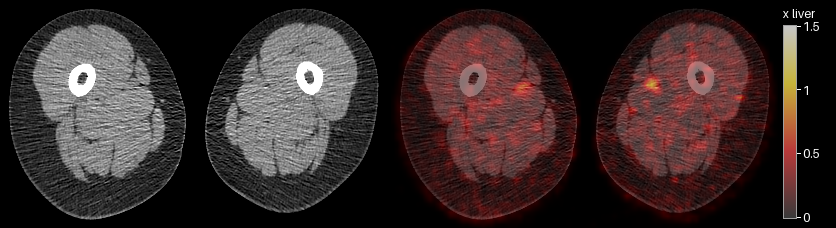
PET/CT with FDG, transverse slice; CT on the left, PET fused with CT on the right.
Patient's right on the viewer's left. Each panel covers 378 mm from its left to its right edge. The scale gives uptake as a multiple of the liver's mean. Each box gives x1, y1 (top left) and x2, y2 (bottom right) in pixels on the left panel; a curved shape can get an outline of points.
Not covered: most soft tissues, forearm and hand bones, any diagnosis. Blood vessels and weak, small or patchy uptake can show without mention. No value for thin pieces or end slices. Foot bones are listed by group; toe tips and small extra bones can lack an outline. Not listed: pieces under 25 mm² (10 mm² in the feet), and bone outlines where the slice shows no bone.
Thighs.
On this slice:
Left femur: x1=296 y1=61 x2=323 y2=94; mean uptake 0.2 times the liver's
Right femur: x1=68 y1=63 x2=95 y2=96; mean uptake 0.1 times the liver's